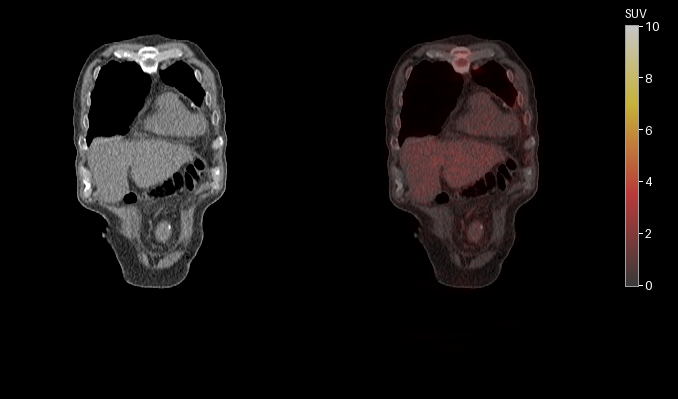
PET/CT with FDG, coronal slice; left: CT; right: fused PET/CT.
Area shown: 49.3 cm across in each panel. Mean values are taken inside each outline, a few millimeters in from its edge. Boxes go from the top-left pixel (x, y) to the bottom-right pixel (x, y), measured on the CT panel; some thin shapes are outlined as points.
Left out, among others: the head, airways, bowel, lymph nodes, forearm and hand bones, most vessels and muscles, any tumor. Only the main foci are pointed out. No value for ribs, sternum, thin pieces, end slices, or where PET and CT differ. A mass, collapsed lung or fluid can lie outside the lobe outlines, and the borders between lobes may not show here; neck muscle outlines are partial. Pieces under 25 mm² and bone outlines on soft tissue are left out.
The plane lies in the front part of the trunk.
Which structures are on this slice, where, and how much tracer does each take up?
On this slice:
- Liver: (87, 135) to (192, 201); SUVmean 1.1
- Right middle lobe: (86, 101) to (141, 141); SUVmean 0.2
- Left upper lobe: (159, 62) to (204, 104); SUVmean 0.3
- Right upper lobe: (91, 62) to (149, 104); SUVmean 0.2
- Myocardium: (191, 112) to (206, 134)
- Right ventricle: (144, 92) to (197, 138); SUVmean 0.8
- Sternum: (135, 47) to (159, 72)
- Right ribs: (93, 67) to (98, 78) and (87, 94) to (89, 104) and (83, 116) to (87, 125) and (79, 137) to (85, 147)
- Left rib: (206, 94) to (209, 102)